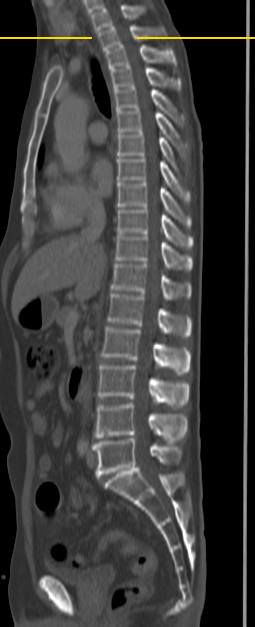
The yellow line on this side view shows where the following axial slice lies.
The line runs through the body of T2.
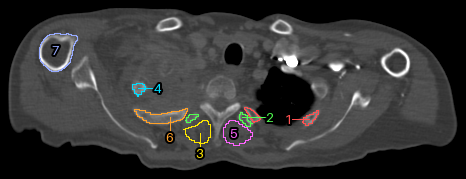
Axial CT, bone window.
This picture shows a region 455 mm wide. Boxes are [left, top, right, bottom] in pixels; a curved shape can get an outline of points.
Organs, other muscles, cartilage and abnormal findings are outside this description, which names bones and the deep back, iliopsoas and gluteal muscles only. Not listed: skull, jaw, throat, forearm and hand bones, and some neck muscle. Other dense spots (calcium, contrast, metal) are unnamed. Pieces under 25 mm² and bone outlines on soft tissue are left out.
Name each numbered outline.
1: left rib
2: T3 vertebra
3: right deep back muscles
4: right rib
5: left deep back muscles
6: right rib
7: right humerus
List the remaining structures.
T2 vertebra: outline 205,103 219,112 236,103 239,106 235,113 222,121 218,132 219,145 214,142 213,121 200,108 and [206, 75, 235, 99]
Left clavicle: [270, 19, 293, 34]
Right clavicle: [155, 17, 182, 31]
Left humerus: [380, 47, 410, 77]
Left scapula: outline 359,87 369,96 365,107 353,107 337,127 326,135 287,149 297,139 306,140 330,129 344,114 353,93
Right scapula: outline 85,56 103,102 113,117 131,132 147,137 155,147 121,128 108,115 93,89 81,90 76,86 71,71
Left ribs: [281, 65, 297, 73] and [311, 83, 327, 97]